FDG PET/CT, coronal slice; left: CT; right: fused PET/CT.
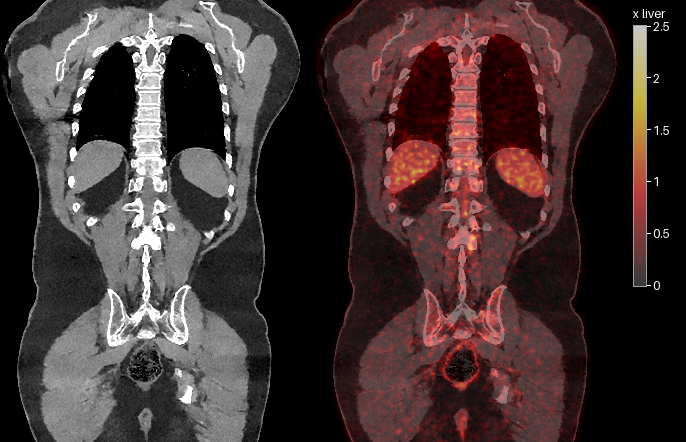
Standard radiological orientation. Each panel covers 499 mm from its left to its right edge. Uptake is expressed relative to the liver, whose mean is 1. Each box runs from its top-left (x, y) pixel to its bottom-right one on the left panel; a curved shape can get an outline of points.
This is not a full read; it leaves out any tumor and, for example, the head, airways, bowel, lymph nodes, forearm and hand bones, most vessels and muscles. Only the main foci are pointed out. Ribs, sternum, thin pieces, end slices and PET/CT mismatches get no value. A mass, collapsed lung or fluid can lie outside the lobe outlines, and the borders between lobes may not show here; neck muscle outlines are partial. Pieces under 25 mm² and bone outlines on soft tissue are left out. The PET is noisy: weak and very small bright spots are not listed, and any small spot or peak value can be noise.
The plane lies in the back part of the trunk.
The liver is at (75, 140) to (122, 191), here 0.9 times the whole liver's mean. Lower lobe of the left lung (165, 39) to (224, 160): about 0.3 x liver. The lower lobe of the right lung is at (77, 51) to (134, 150), about 0.3 x liver. Upper lobe of the left lung at outline (182, 34) (190, 35) (201, 42) (209, 55) (211, 64) (194, 53) (182, 41) (175, 39) (175, 36). Upper lobe of the right lung: outline (115, 42) (120, 42) (125, 50) (112, 56) (104, 62) (104, 65) (95, 70) (100, 57). The spleen is at (180, 147) to (226, 195), about 1.0 x liver. The left paraspinal muscles are at (151, 227) to (194, 297) and (154, 10) to (172, 35), about 0.3 x liver. Right paraspinal muscles (94, 222) to (140, 306) and (127, 14) to (147, 36): about 0.3 x liver. The left gluteus maximus is at (193, 313) to (246, 441), about 0.2 x liver. Right gluteus maximus, (46, 307) to (111, 441), about 0.2 x liver. Left gluteus medius, (185, 292) to (203, 347), about 0.2 x liver. Right gluteus medius at (99, 296) to (109, 321). Left iliac bone, (169, 285) to (188, 344), about 0.6 x liver. Left ischium: (180, 385) to (192, 402). Left pelvic bone at (175, 368) to (181, 375). Right iliac bone (107, 288) to (123, 345): about 0.6 x liver. Sacrum, outline (145, 301) (157, 310) (160, 315) (165, 310) (167, 311) (167, 324) (174, 331) (174, 340) (168, 339) (149, 317) (149, 313) (144, 311) (137, 324) (129, 331) (127, 339) (119, 344) (118, 333) (126, 325) (126, 315) (132, 316) and (136, 327) to (154, 337), about 0.5 x liver. Left scapula at outline (201, 1) (212, 2) (211, 11) (213, 15) (221, 24) (230, 27) (233, 35) (233, 44) (236, 49) (242, 51) (242, 70) (238, 71) (238, 55) (233, 48) (232, 35) (229, 29) (217, 23) (210, 9) (203, 5). Right scapula outline (89, 14) (93, 14) (94, 18) (90, 21) (86, 33) (79, 36) (66, 51) (64, 64) (62, 65) (62, 79) (58, 80) (56, 78) (57, 62) (61, 61) (65, 56) (65, 50) (69, 42) (85, 30): about 0.5 x liver. Vertebrae (parts of 16 levels) (149, 12) to (151, 26) and (145, 27) to (155, 36) and (131, 35) to (165, 49) and (138, 49) to (160, 70) and (136, 72) to (160, 86) and (138, 90) to (160, 104) and (135, 106) to (160, 120) and (133, 122) to (160, 136) and (135, 140) to (160, 154) and (135, 156) to (162, 173) and (152, 176) to (160, 190) and (135, 177) to (142, 189) and outline (138, 196) (142, 206) (142, 220) (139, 224) (139, 211) (122, 208) (124, 204) (129, 204) and (154, 200) to (165, 211) and (132, 215) to (137, 225) and (155, 215) to (163, 229) and (166, 222) to (174, 229) and (135, 226) to (156, 247) and (155, 237) to (160, 247) and (131, 238) to (134, 246) and (141, 245) to (148, 265) and (142, 267) to (148, 284) and (142, 285) to (148, 300): about 0.8 x liver. Right ribs: (120, 37) to (132, 45) and (93, 46) to (107, 56) and (132, 51) to (139, 61) and (135, 66) to (139, 78) and (83, 69) to (93, 79) and (77, 87) to (84, 95) and (73, 104) to (81, 113) and (72, 122) to (78, 135) and (70, 147) to (75, 160) and (131, 160) to (134, 166) and (68, 176) to (74, 186) and (129, 181) to (132, 190) and (73, 202) to (79, 211) and (87, 217) to (96, 225). The left ribs are at (165, 36) to (171, 44) and (204, 42) to (213, 53) and (159, 52) to (164, 63) and (214, 64) to (220, 74) and (161, 70) to (162, 75) and (219, 84) to (226, 94) and (221, 102) to (228, 115) and (224, 125) to (229, 140) and (226, 154) to (231, 168) and (163, 160) to (164, 165) and (163, 181) to (166, 190) and (229, 185) to (232, 195) and (224, 210) to (229, 220) and (204, 231) to (213, 239).